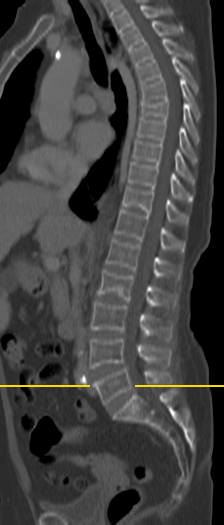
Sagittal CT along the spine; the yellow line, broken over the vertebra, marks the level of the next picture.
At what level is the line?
The line crosses the L5 vertebral body.
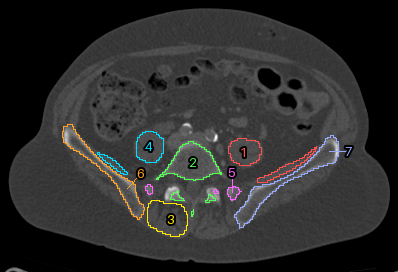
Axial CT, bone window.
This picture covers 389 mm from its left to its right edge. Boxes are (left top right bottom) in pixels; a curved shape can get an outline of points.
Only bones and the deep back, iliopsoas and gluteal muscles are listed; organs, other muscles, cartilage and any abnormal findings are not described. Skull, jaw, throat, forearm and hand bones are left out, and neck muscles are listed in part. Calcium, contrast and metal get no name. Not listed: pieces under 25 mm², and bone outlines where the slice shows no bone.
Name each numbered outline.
1: left psoas and iliacus
2: L5 vertebra
3: right deep back muscles
4: right psoas and iliacus
5: sacrum
6: right ilium
7: left ilium
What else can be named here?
Left deep back muscles: (197 207 233 237)
Left gluteus medius: outline 324,166 330,167 330,174 323,183 269,213 260,213 260,207 271,195 291,181
Right gluteus medius: outline 73,152 109,178 121,197 121,203 114,202 77,170 70,160